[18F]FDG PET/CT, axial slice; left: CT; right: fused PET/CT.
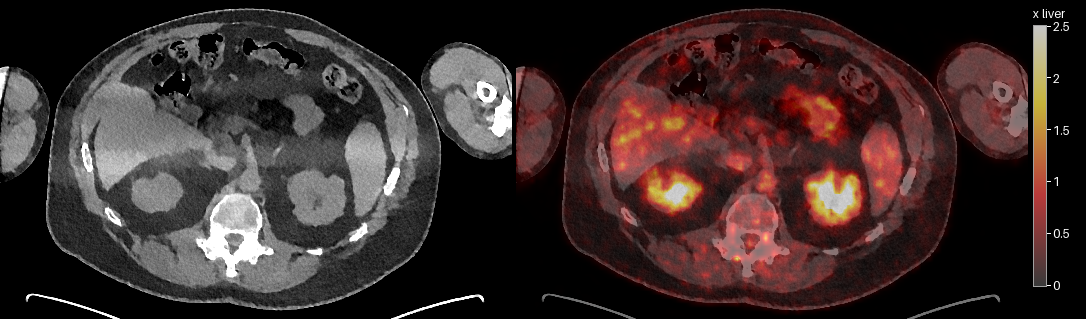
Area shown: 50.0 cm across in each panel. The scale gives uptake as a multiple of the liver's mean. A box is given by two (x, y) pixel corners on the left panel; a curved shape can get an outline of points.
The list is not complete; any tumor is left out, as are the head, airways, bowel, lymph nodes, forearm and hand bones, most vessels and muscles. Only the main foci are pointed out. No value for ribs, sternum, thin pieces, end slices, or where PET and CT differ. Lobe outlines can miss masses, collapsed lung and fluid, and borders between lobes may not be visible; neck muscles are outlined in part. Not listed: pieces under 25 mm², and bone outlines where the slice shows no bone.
The slice passes through the abdomen.
The left adrenal gland is at (273, 145)-(281, 156). Left kidney (288, 168)-(346, 225): mean uptake 2.1 times the liver's. Right kidney (129, 169)-(183, 211): mean uptake 2.2 times the liver's. Liver, (95, 83)-(206, 185), here 0.8 times the whole liver's mean. Pancreas: (218, 108)-(237, 144). Spleen (345, 123)-(386, 213): mean uptake 0.8 times the liver's. The aorta is at (238, 169)-(260, 190), mean uptake 1.0 times the liver's. The inferior vena cava is at (207, 154)-(235, 170), mean uptake 0.8 times the liver's. Portal and splenic vein at (230, 117)-(246, 130). The left deep back muscles are at (241, 252)-(314, 290), mean uptake 0.4 times the liver's. The right deep back muscles are at (140, 244)-(223, 283), mean uptake 0.4 times the liver's. Left psoas: (264, 224)-(271, 237). The vertebrae (parts of two levels) are at (195, 194)-(274, 262) and (216, 246)-(246, 271), mean uptake 0.6 times the liver's. Right ribs: (81, 143)-(93, 171) and (106, 207)-(120, 225). Left ribs at (385, 169)-(399, 194) and (349, 224)-(367, 240) and (308, 249)-(320, 254).
On PET there is increased uptake at (294, 181)-(337, 214), in or next to the left kidney (peak above 2.5 times the liver's mean, the top of the scale). On PET there is increased uptake at (148, 183)-(173, 205), in or next to the right kidney (peak above 2.5 times the liver's mean, the top of the scale).